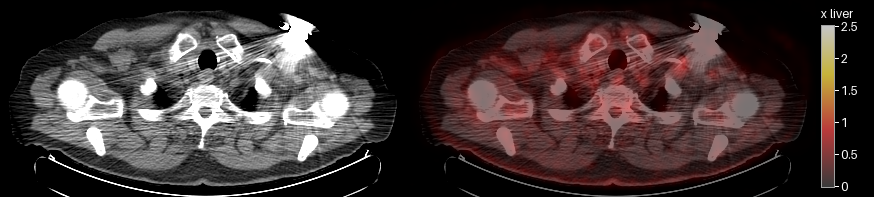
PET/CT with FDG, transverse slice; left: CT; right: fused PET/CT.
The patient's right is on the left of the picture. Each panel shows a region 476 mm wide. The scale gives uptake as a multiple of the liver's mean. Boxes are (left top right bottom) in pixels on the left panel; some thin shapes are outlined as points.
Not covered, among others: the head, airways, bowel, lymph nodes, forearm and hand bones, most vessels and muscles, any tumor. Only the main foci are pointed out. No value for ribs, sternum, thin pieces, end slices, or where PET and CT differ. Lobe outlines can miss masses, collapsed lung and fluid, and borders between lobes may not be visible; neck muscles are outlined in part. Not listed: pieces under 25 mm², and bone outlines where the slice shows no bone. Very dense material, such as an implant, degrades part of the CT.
Level of the thoracic inlet.
Anatomy and uptake:
- Left upper lobe: (244 89 256 107)
- Right upper lobe: (155 90 168 105)
- Left thyroid lobe: (216 51 226 69)
- Right thyroid lobe: (187 47 201 70)
- Left deep back muscles: (209 123 236 148); mean uptake 0.2 times the liver's
- Right deep back muscles: (170 121 199 147); mean uptake 0.3 times the liver's
- Left clavicle: (217 34 242 61); mean uptake 0.4 times the liver's
- Right clavicle: (169 33 196 60); mean uptake 0.5 times the liver's
- Left humerus: (316 91 348 121); mean uptake 0.1 times the liver's
- Right humerus: (59 80 92 115); mean uptake 0.2 times the liver's
- Left scapula: (282 102 334 160); mean uptake 0.3 times the liver's
- Right scapula: outline 93,97 102,102 119,98 123,104 119,116 102,119 98,124 104,146 102,154 97,152 87,137 91,123 88,120 74,121 68,116 80,112; mean uptake 0.4 times the liver's
- Vertebrae (parts of two levels): (192 85 220 94) and outline 200,90 207,91 212,96 217,94 220,109 233,119 231,122 214,122 205,131 201,147 201,126 192,118 175,117 192,105 193,95
- Right ribs: (140 77 156 95) and outline 180,101 182,103 178,108 164,112 157,120 146,119 138,112 140,109 166,110
- Left ribs: (255 75 270 96) and outline 226,96 232,104 243,111 267,112 270,115 263,122 249,122 244,117 238,117 227,106